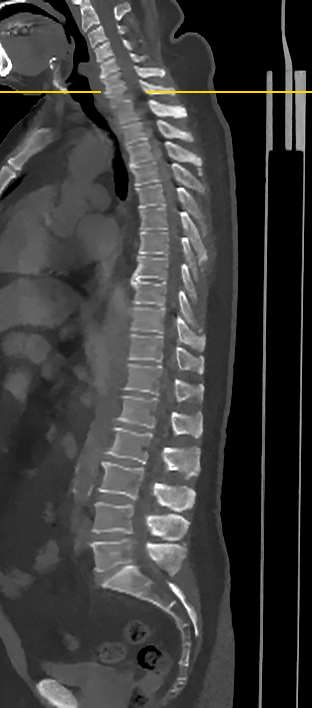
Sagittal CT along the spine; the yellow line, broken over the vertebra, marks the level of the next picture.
The line crosses the C7 vertebral body.
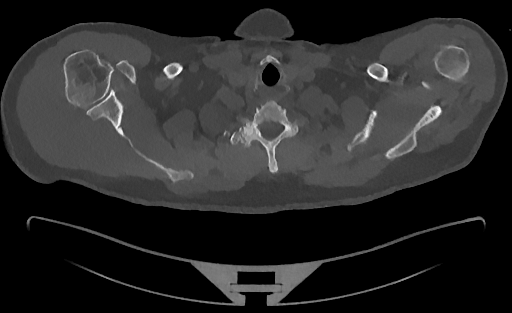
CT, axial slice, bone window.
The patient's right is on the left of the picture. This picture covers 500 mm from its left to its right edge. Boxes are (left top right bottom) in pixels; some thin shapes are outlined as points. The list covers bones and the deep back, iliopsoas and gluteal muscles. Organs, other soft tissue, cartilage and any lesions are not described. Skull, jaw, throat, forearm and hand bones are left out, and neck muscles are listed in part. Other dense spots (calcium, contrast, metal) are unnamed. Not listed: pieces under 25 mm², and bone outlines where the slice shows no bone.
[{"structure": "part of C6", "location": "(264 101 277 106)"}, {"structure": "C7 vertebra", "location": "outline 276,105 284,110 288,121 306,118 307,123 298,127 297,135 284,138 275,147 277,170 270,172 267,151 258,141 249,140 242,125 244,118 253,124 258,108"}, {"structure": "part of T1", "location": "(230 131 251 147)"}, {"structure": "left clavicle", "location": "(365 62 387 80)"}, {"structure": "right clavicle", "location": "(164 61 185 78)"}, {"structure": "left humerus", "location": "(433 38 470 83)"}, {"structure": "right humerus", "location": "(63 50 112 109)"}, {"structure": "left scapula", "location": "outline 431,105 441,108 440,115 415,134 412,149 393,160 382,160 382,153 401,141 and (396 67 436 92) and outline 375,114 378,114 375,135 369,143 361,144 350,150 355,137 361,131 362,133 367,132 371,118"}, {"structure": "right scapula", "location": "outline 110,88 123,105 120,127 134,149 164,167 189,171 191,178 178,181 170,178 163,170 143,160 108,121 103,118 93,120 87,115 86,108 100,101 and (118 59 134 81)"}, {"structure": "left deep back muscles", "location": "(278 139 308 168)"}, {"structure": "right deep back muscles", "location": "(231 145 265 172)"}]